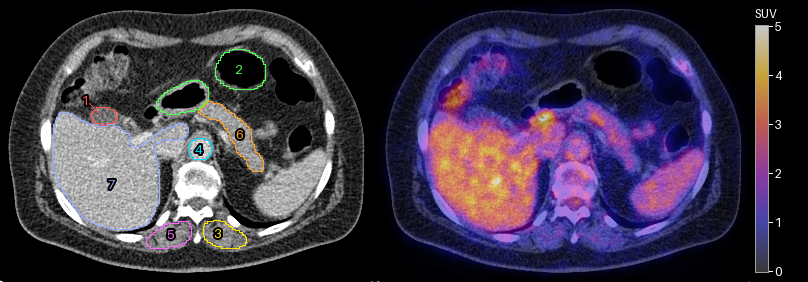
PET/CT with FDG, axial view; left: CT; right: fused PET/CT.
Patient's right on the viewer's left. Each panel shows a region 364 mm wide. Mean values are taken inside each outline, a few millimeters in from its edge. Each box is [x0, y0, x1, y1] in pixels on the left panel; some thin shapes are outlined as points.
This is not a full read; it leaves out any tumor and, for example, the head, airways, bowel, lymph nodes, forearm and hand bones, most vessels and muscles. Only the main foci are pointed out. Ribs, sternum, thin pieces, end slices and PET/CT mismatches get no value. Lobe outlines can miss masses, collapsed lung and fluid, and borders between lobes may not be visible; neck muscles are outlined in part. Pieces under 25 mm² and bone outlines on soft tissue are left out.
Abdomen.
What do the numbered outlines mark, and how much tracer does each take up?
1: gallbladder, mean SUV 1.4
2: stomach with its contents, mean SUV 0.2; in or next to it: peak above the display maximum of SUV 5
3: left paraspinal muscles, mean SUV 1.1
4: aorta, mean SUV 2.1
5: right paraspinal muscles, mean SUV 1.1
6: pancreas, mean SUV 1.9
7: liver, mean SUV 3.1
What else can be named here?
Left adrenal: [224, 144, 234, 152]
Lower lobe of the left lung: [232, 212, 254, 226]
Spleen: [253, 149, 326, 217]; mean SUV 2.2
IVC: [155, 140, 183, 157]; mean SUV 1.9
Portal or splenic vein: [130, 130, 152, 146] and [218, 129, 229, 143]
Vertebrae (parts of three levels): [180, 161, 219, 180] and [176, 183, 215, 197] and [175, 206, 211, 223] and [195, 234, 199, 242]
Right ribs: [41, 120, 49, 146] and [55, 189, 80, 222] and [156, 212, 169, 225] and [116, 234, 140, 240]
Left ribs: [301, 61, 312, 71] and [326, 110, 332, 131] and [317, 161, 331, 196] and [228, 216, 240, 226] and [260, 221, 289, 234]